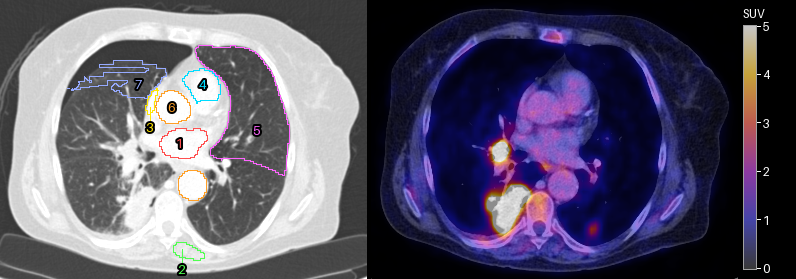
FDG PET/CT, transverse slice (lung window); CT on the left, PET fused with CT on the right.
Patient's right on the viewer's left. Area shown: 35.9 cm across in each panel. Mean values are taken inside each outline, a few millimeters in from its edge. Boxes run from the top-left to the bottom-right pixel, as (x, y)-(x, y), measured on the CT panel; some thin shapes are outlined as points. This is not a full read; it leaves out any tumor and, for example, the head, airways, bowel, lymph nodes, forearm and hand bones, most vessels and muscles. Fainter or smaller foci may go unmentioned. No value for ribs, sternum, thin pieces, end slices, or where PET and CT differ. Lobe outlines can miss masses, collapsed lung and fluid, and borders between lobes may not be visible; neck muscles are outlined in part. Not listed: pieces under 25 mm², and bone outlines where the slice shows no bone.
Thoracic level.
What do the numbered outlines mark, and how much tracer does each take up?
1: left atrium, SUVmean 1.5
2: left deep back muscles, SUVmean 1.1
3: right atrium
4: right ventricular outflow tract at its junction with the pulmonary artery, SUVmean 1.3
5: left upper lobe, SUVmean 0.4
6: aorta, SUVmean 1.8
7: right upper lobe
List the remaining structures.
Left lower lobe: (187, 159)-(284, 244); SUVmean 0.6
Right lower lobe: (61, 158)-(124, 237) and (143, 164)-(174, 184); SUVmean 0.6
Right middle lobe: (56, 87)-(147, 164) and (87, 68)-(143, 76); SUVmean 0.7
Pulmonary artery: (198, 101)-(215, 112)
Right deep back muscles: (131, 239)-(161, 255); SUVmean 1.5
Left scapula: (291, 195)-(310, 218)
Right scapula: (33, 190)-(47, 215)
Sternum: (170, 29)-(191, 41)
Vertebrae (parts of two levels): (150, 191)-(181, 235) and (161, 238)-(175, 247); SUVmean 2.9
Right ribs: (78, 38)-(106, 66) and (51, 107)-(58, 135) and (53, 156)-(63, 190) and outline (153, 218) (153, 227) (139, 241) (129, 246) (101, 246) (91, 240) (116, 242) (127, 239) (143, 229)
Left ribs: (261, 51)-(289, 107) and (287, 144)-(294, 172) and (253, 202)-(278, 240) and outline (183, 219) (205, 242) (226, 251) (210, 251) (197, 245) (182, 229)
Focal uptake in the chest, right of the midline, next to the right lower lobe and a right rib, at (114, 184)-(160, 235): peak above SUV 5, the top of the scale. There is a focus of increased uptake in the chest, right of the midline, next to the right middle lobe (peak above SUV 5, the top of the scale), at (121, 140)-(138, 162).